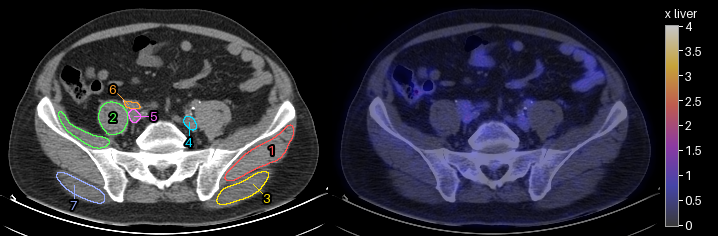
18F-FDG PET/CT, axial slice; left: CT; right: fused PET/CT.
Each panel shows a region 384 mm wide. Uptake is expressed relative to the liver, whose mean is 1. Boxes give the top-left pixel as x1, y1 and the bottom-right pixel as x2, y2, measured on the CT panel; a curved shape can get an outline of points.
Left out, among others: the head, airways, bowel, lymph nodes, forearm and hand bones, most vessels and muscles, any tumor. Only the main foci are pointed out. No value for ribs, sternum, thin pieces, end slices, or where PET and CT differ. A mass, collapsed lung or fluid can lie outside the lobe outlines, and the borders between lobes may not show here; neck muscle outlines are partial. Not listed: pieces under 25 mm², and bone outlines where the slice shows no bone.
Pelvis.
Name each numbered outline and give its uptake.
1: left gluteus medius, mean uptake 0.2 times the liver's
2: right psoas and iliacus, mean uptake 0.3 times the liver's
3: left gluteus maximus, mean uptake 0.2 times the liver's
4: left iliac vein
5: right iliac vein
6: right iliac artery
7: right gluteus maximus, mean uptake 0.2 times the liver's
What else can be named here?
Left iliac artery: x1=189 y1=101 x2=200 y2=108
Left deep back muscles: x1=167 y1=183 x2=193 y2=201; mean uptake 0.3 times the liver's
Right deep back muscles: x1=127 y1=183 x2=157 y2=201; mean uptake 0.3 times the liver's
Right gluteus medius: outline 37,123 44,125 93,164 100,173 101,180 92,182 53,161 39,142; mean uptake 0.3 times the liver's
Left psoas: x1=194 y1=101 x2=229 y2=135; mean uptake 0.2 times the liver's
Left iliacus: outline 272,106 276,113 266,130 232,147 221,145 238,130 256,123; mean uptake 0.2 times the liver's
Left ilium: outline 285,102 289,102 293,108 292,118 273,134 242,151 222,173 213,194 207,199 200,199 197,192 200,167 212,159 216,150 239,149 263,134; mean uptake 0.5 times the liver's
Right ilium: outline 45,97 50,101 57,121 68,134 90,149 110,149 111,159 122,170 126,180 121,201 114,200 105,189 104,178 91,157 41,119 37,107; mean uptake 0.5 times the liver's
Sacrum: x1=111 y1=149 x2=213 y2=188; mean uptake 0.5 times the liver's
Vertebra: x1=137 y1=123 x2=186 y2=148; mean uptake 0.6 times the liver's